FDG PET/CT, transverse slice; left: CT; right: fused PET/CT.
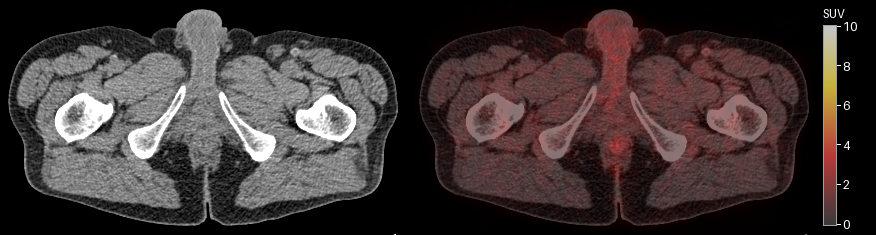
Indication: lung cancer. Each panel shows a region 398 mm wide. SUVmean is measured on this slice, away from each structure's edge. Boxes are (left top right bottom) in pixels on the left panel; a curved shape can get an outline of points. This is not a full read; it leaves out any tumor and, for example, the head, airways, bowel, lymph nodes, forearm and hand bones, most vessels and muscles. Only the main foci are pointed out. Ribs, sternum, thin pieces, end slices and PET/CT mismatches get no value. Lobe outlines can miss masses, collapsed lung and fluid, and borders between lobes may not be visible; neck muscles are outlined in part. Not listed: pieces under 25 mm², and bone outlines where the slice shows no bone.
The slice passes through the pelvis.
Left gluteus maximus (241 151 360 205): SUVmean 0.6. Right gluteus maximus (48 149 177 205): SUVmean 0.7. Left iliopsoas at (315 88 323 95). Right iliopsoas, (82 76 100 93), SUVmean 1.2. Left inferior pubic (ischiopubic) ramus and ischium outline 221,91 242,122 275,140 272,152 263,161 251,158 231,127 219,101: SUVmean 0.8. The right inferior pubic (ischiopubic) ramus and ischium are at outline 181,86 184,86 183,99 164,128 157,148 147,158 139,158 131,150 130,132 157,122, SUVmean 0.9. Left femur (296 95 356 141): SUVmean 1.0. Right femur, (54 93 112 142), SUVmean 0.9.